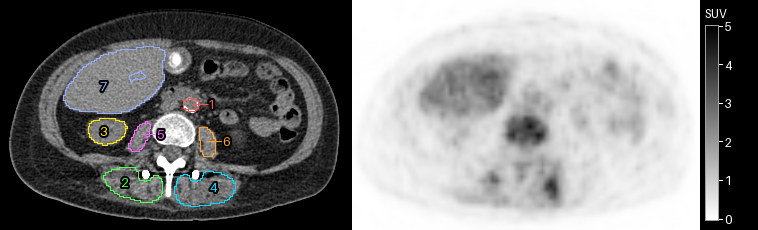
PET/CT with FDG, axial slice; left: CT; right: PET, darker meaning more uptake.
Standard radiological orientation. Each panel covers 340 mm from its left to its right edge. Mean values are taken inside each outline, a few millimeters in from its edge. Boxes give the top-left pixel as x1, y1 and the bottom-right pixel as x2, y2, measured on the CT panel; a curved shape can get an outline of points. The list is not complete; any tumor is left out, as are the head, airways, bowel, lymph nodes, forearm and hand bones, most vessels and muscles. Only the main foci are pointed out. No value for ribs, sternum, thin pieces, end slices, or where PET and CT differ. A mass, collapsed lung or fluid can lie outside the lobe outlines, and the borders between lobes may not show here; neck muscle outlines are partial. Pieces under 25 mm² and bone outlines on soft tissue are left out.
Abdominal level.
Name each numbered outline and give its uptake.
1: aorta
2: right deep back muscles, SUVmean about 1.2
3: right kidney
4: left deep back muscles, SUVmean about 1.4
5: right psoas, SUVmean about 0.6
6: left psoas, SUVmean about 0.8
7: liver, SUVmean about 2.1
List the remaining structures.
Inferior vena cava: x1=162 y1=101 x2=176 y2=109
Vertebra: x1=153 y1=114 x2=195 y2=146 and outline 159,157 164,158 170,164 176,160 184,161 184,165 176,168 172,174 169,196 166,196 165,169 157,163; SUVmean about 3.5